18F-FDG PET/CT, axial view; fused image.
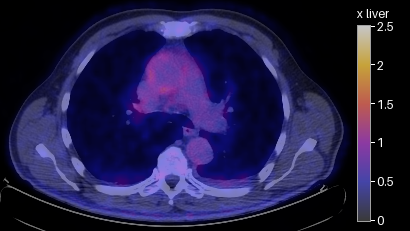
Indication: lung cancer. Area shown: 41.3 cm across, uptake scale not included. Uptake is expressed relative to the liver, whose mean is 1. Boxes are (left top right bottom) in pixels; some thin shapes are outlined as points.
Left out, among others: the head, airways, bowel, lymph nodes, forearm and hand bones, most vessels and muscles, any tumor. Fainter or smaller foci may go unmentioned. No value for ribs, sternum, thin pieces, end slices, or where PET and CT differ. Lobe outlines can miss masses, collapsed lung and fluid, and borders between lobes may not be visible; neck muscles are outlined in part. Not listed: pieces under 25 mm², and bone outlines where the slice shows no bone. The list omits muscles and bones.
Thoracic level.
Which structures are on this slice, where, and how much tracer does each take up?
[{"structure": "left lower lobe", "location": "(198 131 270 178)", "uptake": "mean uptake 0.3 times the liver's"}, {"structure": "right lower lobe", "location": "(81 124 181 180)", "uptake": "mean uptake 0.3 times the liver's"}, {"structure": "left upper lobe", "location": "(185 30 283 152)", "uptake": "mean uptake 0.2 times the liver's"}, {"structure": "right upper lobe", "location": "(67 32 163 155)", "uptake": "mean uptake 0.2 times the liver's"}, {"structure": "aorta", "location": "(148 56 180 88) and (186 137 212 164)", "uptake": "mean uptake 0.8 times the liver's"}, {"structure": "pulmonary artery", "location": "(182 72 218 128)", "uptake": "mean uptake 0.7 times the liver's"}]